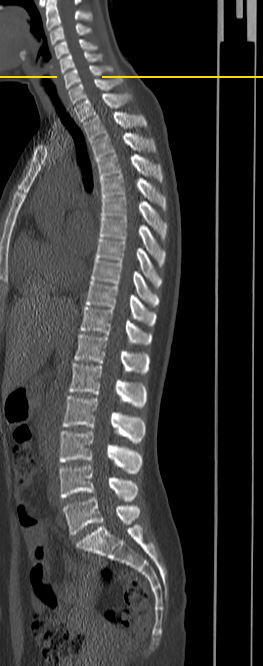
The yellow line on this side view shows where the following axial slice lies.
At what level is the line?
The line crosses the C6 vertebral body.
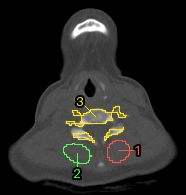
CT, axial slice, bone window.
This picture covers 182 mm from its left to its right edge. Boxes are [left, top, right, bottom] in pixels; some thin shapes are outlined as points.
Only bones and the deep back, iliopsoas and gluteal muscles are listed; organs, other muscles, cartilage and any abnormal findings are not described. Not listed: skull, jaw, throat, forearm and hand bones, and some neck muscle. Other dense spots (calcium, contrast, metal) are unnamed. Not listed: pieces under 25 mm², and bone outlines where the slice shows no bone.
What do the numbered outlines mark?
1: left deep back muscles (part)
2: right deep back muscles (part)
3: C6 vertebra
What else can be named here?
Part of C7: [70, 129, 83, 134]